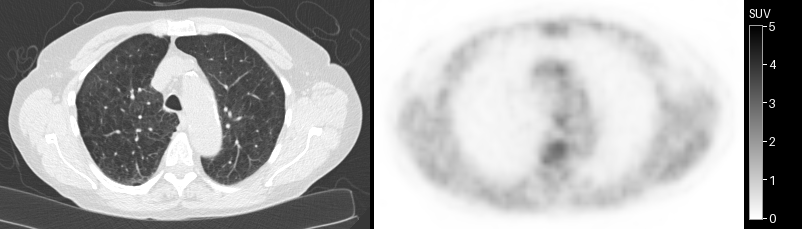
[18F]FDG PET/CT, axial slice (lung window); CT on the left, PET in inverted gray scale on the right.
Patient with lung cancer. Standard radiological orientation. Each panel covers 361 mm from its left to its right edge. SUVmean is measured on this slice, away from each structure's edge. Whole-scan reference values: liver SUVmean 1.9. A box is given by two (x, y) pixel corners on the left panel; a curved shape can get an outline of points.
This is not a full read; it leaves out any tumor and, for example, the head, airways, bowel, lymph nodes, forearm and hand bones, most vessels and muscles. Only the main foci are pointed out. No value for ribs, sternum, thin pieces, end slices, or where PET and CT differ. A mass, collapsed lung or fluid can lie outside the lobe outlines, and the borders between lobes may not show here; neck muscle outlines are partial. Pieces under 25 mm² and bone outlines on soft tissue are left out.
Chest.
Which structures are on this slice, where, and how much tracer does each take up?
Structures:
Left upper lobe: (175, 33)-(285, 184); SUVmean about 0.3, well below the liver
Right upper lobe: (76, 33)-(178, 184); SUVmean about 0.3, well below the liver
Aorta: (183, 78)-(220, 154); SUVmean about 1.3, below the liver
Left deep back muscles: (186, 182)-(212, 200); SUVmean about 0.9
Right deep back muscles: (149, 184)-(175, 201); SUVmean about 0.9
Left scapula: outline (312, 127) (320, 128) (321, 133) (313, 135) (305, 152) (293, 163) (277, 173) (273, 177) (271, 184) (267, 185) (266, 183) (276, 171) (292, 161) (304, 150) (309, 130)
Right scapula: (46, 134)-(95, 187)
Sternum: (168, 20)-(195, 35)
Vertebra: (166, 133)-(192, 166) and (164, 173)-(195, 194); SUVmean about 2.5
Right ribs: (79, 62)-(95, 78) and (69, 93)-(74, 106) and (70, 116)-(78, 135) and outline (92, 165) (110, 181) (126, 187) (138, 187) (162, 173) (146, 192) (132, 194) (110, 189) (93, 172) (90, 167)
Left ribs: (219, 27)-(242, 40) and (281, 78)-(289, 93) and (284, 110)-(291, 126) and (269, 145)-(280, 163) and (211, 184)-(234, 191)